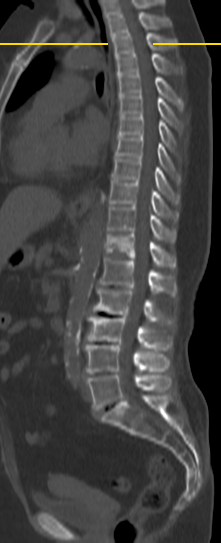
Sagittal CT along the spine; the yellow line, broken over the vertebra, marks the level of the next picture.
The line runs through the body of T3.
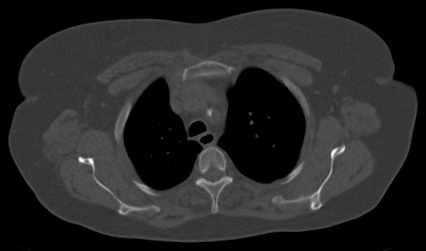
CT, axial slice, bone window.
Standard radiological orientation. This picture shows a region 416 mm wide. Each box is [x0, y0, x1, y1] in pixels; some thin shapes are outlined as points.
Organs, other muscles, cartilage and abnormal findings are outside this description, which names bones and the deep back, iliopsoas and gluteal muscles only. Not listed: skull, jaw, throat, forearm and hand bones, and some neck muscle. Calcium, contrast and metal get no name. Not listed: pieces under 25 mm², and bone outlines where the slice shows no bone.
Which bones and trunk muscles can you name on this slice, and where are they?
The T3 vertebra is at [199, 147, 225, 173] and outline 223,177 230,177 233,180 222,187 218,195 218,211 212,212 211,195 202,186 195,185 195,181 202,178 214,183. Left rib 2: [284, 79, 309, 114]. The left rib 3 is at [282, 162, 303, 183]. Right rib 2: [114, 102, 130, 141]. The right rib 3 is at [134, 181, 157, 195]. Sternum: [183, 60, 230, 79]. The left scapula is at outline 342,145 345,148 333,161 331,174 321,190 321,205 318,208 312,209 307,202 278,203 274,200 279,196 292,200 312,193 329,173 331,150. Right scapula at outline 79,157 93,159 96,178 122,202 133,206 156,205 158,209 120,213 115,198 95,181 92,168 81,163. The left paraspinal muscles are at [221, 186, 249, 208]. Right paraspinal muscles at [181, 189, 209, 209].